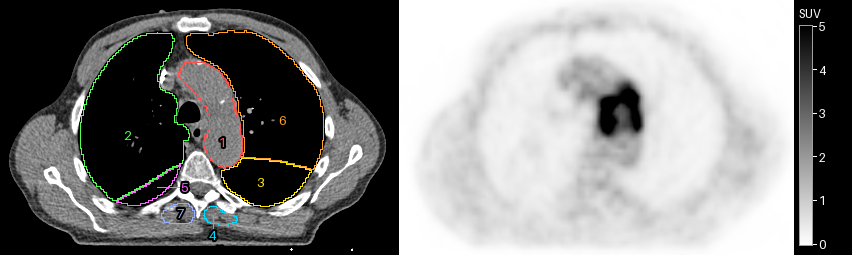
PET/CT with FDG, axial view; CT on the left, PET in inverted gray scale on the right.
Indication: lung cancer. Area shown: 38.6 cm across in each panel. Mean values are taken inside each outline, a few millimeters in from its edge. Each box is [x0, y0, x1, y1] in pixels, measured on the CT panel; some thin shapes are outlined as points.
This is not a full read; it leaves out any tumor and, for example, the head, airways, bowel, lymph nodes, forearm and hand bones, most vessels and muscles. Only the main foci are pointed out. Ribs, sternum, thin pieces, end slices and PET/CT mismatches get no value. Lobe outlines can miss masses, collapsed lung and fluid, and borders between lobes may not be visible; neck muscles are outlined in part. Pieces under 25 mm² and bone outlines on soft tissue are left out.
Thoracic level.
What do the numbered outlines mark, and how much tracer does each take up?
1: aorta, mean SUV 1.6 outside the focus
2: upper lobe of the right lung, mean SUV 0.4
3: lower lobe of the left lung, mean SUV 0.4
4: left paraspinal muscles, mean SUV 0.7
5: lower lobe of the right lung
6: upper lobe of the left lung, mean SUV 0.3
7: right paraspinal muscles, mean SUV 1.0
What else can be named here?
Left scapula: outline 354,145 360,146 361,156 331,178 313,198 316,190 327,177 340,170 347,163 350,150
Right scapula: outline 50,167 58,171 61,182 70,190 75,200 96,219 102,228 100,230 92,225 89,215 61,187 45,178 44,171; mean SUV 0.9
Sternum: [177, 18, 209, 31]
Vertebrae (parts of two levels): [181, 152, 216, 183] and [183, 189, 192, 195] and [180, 190, 214, 215] and [206, 190, 217, 198] and [218, 203, 234, 212]; mean SUV 1.2
Right ribs: [72, 93, 83, 134] and [75, 158, 86, 182] and [144, 181, 181, 211] and [93, 198, 117, 212]
Left ribs: [300, 62, 320, 88] and [324, 118, 333, 138] and [315, 156, 326, 177] and [215, 180, 249, 207] and outline 303,193 308,193 308,195 293,211 282,215 270,214 269,212 276,212 281,204
There is a focus of increased uptake at the edge of the aorta (peak above the display maximum of SUV 5), at [198, 84, 243, 135].